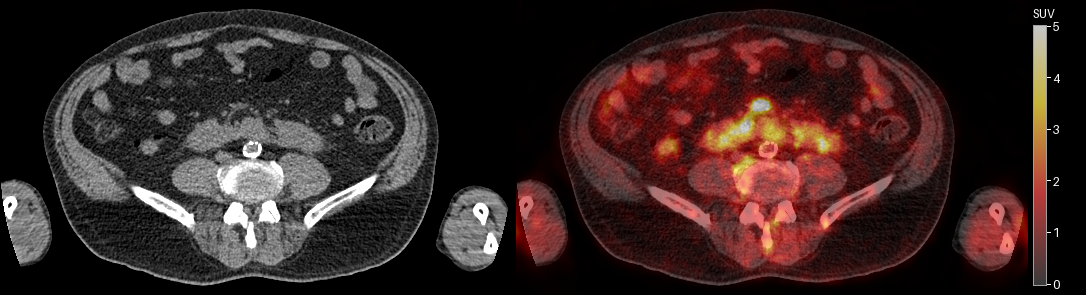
18F-FDG PET/CT, transverse slice; left: CT; right: fused PET/CT.
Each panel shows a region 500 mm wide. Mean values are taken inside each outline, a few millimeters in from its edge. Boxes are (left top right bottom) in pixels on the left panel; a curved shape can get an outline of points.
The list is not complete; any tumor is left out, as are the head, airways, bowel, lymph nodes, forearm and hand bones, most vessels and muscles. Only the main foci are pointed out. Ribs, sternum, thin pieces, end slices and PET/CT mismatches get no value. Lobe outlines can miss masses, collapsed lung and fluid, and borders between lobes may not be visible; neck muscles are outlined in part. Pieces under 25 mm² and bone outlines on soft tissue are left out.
Lower abdomen, at the iliac crests.
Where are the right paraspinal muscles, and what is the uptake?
At (198 214 245 264); mean SUV 1.0.
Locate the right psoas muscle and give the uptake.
At (174 159 217 196); mean SUV 1.1.
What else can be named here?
Left kidney: (301 134 320 150)
IVC: (217 152 228 159)
Aorta: (248 142 257 153)
Vertebrae (parts of two levels): (263 200 279 221) and (224 202 242 222) and (229 209 247 225) and (260 209 273 221) and (246 223 254 247)
Right iliac bone: outline 131,185 156,192 185,209 193,217 193,227 189,228 138,198; mean SUV 1.2
Left psoas muscle: (281 154 327 196); mean SUV 1.2
Left iliac bone: outline 374,174 376,179 367,190 338,202 324,211 311,227 306,227 304,217 315,205; mean SUV 1.2
Left paraspinal muscles: (260 220 302 262); mean SUV 1.4
Increased uptake in or close to the left kidney lies at (303 138 309 149); peak above the display maximum of SUV 5.
There is also increased uptake at (236 100 253 112) (peak above the display maximum of SUV 5), outside the named organs. Uptake is also increased at (214 118 235 134) and (205 136 211 144) (brightest of these: peak above the display maximum of SUV 5).